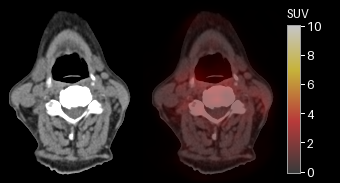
PET/CT with FDG, axial view; left: CT; right: fused PET/CT.
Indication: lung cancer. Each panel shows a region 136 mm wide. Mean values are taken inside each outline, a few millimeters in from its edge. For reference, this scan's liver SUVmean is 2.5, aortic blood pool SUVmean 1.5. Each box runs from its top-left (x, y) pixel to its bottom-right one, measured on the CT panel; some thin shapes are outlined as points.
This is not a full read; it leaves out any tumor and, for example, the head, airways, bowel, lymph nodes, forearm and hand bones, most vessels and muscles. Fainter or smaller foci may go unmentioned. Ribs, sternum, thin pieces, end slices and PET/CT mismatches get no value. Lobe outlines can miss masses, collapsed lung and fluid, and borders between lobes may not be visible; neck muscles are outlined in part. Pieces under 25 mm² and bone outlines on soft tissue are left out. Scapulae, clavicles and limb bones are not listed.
Level of the middle cervical spine.
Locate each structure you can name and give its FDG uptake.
| Structure | Location |
|---|---|
| cervical vertebrae (parts of two levels) | (62, 86) to (86, 105) and (84, 88) to (100, 110) and (61, 92) to (69, 107) and (45, 100) to (78, 122) and (90, 109) to (101, 113) |